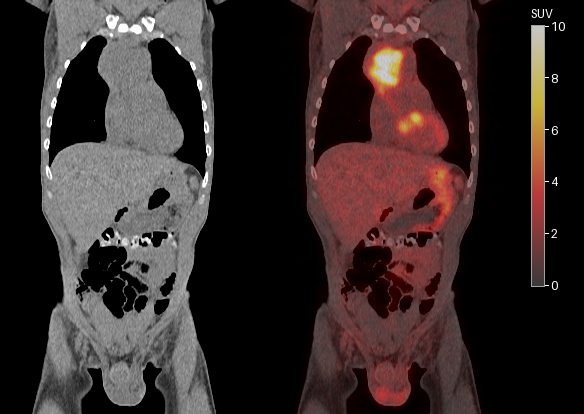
18F-FDG PET/CT, coronal reformat; left: CT; right: fused PET/CT.
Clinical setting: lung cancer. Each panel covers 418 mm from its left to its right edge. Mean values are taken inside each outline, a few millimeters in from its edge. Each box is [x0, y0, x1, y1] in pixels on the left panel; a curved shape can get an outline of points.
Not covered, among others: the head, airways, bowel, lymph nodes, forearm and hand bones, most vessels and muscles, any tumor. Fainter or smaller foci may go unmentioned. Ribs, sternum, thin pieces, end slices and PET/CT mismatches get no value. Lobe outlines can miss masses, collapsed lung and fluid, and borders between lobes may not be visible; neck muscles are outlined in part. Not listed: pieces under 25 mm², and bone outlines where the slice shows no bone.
The plane lies in the front part of the trunk.
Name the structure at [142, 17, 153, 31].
Left clavicle, SUVmean about 1.2.
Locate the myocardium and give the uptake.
Outline 152,107 160,111 170,112 178,120 184,131 184,139 180,147 169,153 153,149 139,134 138,118 147,122 152,139 160,148 173,148 180,141 180,131 169,117 160,117 150,121 148,111; SUVmean about 3.3.
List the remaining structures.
Stomach: [121, 167, 188, 229]; SUVmean about 2.7
Right ventricle: outline 135,118 140,138 152,149 139,147 129,138 128,135 130,134; SUVmean about 2.5
Right middle lobe: [51, 96, 107, 138]; SUVmean about 0.3
Left ventricle: [139, 111, 180, 147]; SUVmean about 2.7
Right femoral vein: [83, 341, 86, 349]
Liver: [51, 142, 179, 246]; SUVmean about 2.0
Right clavicle: [106, 15, 117, 29]; SUVmean about 1.5
Sternum: [115, 22, 141, 35]
Left lower lobe: [177, 157, 204, 175]
Main pulmonary artery: [144, 81, 165, 110]; SUVmean about 1.8
Right lower lobe: outline 57,126 74,129 86,135 94,135 102,139 80,139 79,141 67,143 56,150 50,162 48,146 50,145 51,127; SUVmean about 0.3
Right atrium: [104, 94, 134, 139]; SUVmean about 1.6
Aorta: [125, 54, 148, 106]; SUVmean about 1.8
Left ribs: [175, 47, 179, 53] and [189, 62, 194, 70] and [197, 81, 201, 89] and [202, 101, 206, 110] and [204, 122, 207, 132] and [205, 144, 210, 154] and [203, 172, 206, 184]
Right ribs: [80, 43, 84, 50] and [64, 60, 68, 68] and [57, 77, 61, 87] and [51, 97, 55, 108] and [46, 118, 51, 126] and [43, 139, 49, 147] and [45, 165, 50, 177]
Right upper lobe: [57, 37, 108, 104]; SUVmean about 0.4
Left upper lobe: [149, 39, 206, 158]; SUVmean about 0.5
Right external iliac or femoral artery: [75, 335, 80, 349]
Right iliopsoas: [57, 322, 67, 336]
Left femoral artery: [161, 337, 165, 347]
Left iliopsoas: [178, 311, 184, 321]
An area of increased uptake lies in the chest, near the midline, next to the aorta and the right upper lobe, covering [101, 45, 140, 87]; peak over SUV 10, where the scale ends.